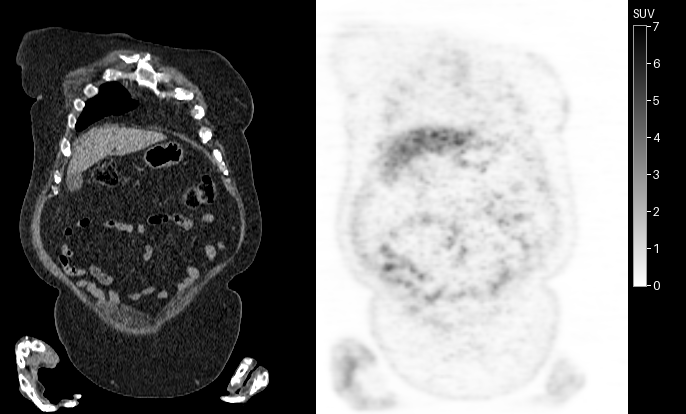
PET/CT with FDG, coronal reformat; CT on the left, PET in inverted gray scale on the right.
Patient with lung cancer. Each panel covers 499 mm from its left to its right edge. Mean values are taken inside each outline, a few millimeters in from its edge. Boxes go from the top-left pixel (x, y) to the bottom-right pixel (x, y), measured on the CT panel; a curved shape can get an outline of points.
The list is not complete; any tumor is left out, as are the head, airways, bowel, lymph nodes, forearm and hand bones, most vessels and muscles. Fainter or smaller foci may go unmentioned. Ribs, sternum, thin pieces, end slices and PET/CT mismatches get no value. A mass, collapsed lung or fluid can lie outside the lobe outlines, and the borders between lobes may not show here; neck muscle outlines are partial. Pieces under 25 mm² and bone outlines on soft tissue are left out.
The plane lies in the front part of the trunk.
On this slice:
Gallbladder: (66, 172) to (81, 188); SUVmean about 1.6
Liver: (66, 126) to (165, 173); SUVmean about 3.0
Right middle lobe: (75, 96) to (137, 130); SUVmean about 0.5
Right upper lobe: (99, 82) to (128, 96)
Stomach: (143, 142) to (182, 168); SUVmean about 1.0
Sternum: (135, 54) to (156, 91)
Right ribs: (103, 69) to (109, 80) and (84, 84) to (96, 95) and (74, 99) to (83, 110) and (68, 114) to (75, 126) and (61, 139) to (68, 154) and (55, 174) to (59, 181)
Left ribs: (202, 111) to (203, 115) and (205, 131) to (210, 139)